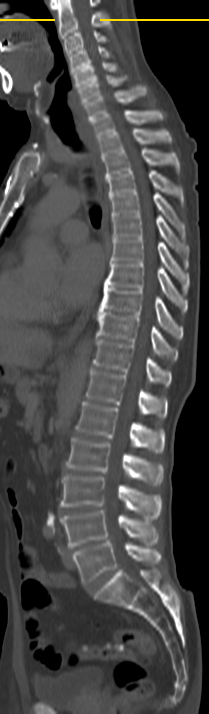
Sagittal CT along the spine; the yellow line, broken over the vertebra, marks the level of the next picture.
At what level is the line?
Level: C2.
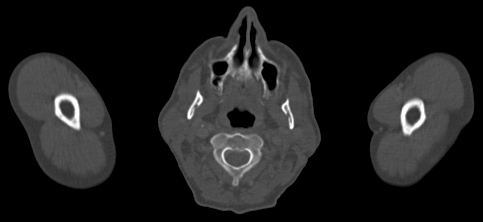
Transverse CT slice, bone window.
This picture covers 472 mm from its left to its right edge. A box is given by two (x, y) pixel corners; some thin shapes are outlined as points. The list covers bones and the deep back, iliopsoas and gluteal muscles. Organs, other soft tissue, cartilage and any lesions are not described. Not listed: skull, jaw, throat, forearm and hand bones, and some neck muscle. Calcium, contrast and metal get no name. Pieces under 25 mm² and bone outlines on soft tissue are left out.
C2 vertebra at (210, 133)-(263, 185). Left humerus at (400, 98)-(425, 136). The right humerus is at (54, 92)-(80, 130).